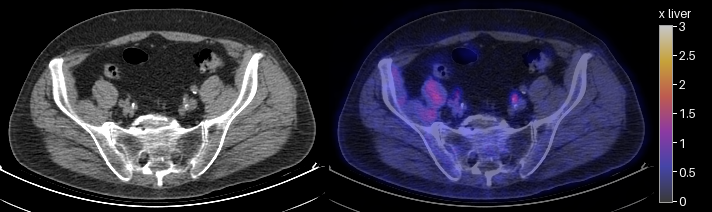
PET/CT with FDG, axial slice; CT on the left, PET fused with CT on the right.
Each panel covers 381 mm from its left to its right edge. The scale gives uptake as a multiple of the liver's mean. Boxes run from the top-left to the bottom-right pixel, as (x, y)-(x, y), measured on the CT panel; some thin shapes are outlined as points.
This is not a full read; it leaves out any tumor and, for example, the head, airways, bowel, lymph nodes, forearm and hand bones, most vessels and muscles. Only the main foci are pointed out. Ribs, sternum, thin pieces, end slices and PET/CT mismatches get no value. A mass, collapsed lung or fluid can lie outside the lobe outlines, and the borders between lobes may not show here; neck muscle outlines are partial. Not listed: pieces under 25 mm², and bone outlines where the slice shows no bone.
Pelvic level.
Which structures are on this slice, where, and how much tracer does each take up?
The left iliac artery is at (191, 86)-(197, 93). The right iliac artery is at (119, 100)-(123, 105). Left iliac vein at (185, 98)-(196, 110). The right iliac vein is at (123, 101)-(129, 110). Left deep back muscles at (166, 175)-(185, 185). Right deep back muscles, (134, 173)-(155, 186), mean uptake 0.4 times the liver's. Left gluteus maximus, (212, 130)-(285, 177), mean uptake 0.3 times the liver's. Right gluteus maximus (45, 138)-(109, 180): mean uptake 0.3 times the liver's. The left gluteus medius is at outline (274, 70) (283, 75) (292, 91) (291, 117) (283, 124) (259, 130) (226, 145) (229, 133) (269, 97), mean uptake 0.3 times the liver's. Right gluteus medius, outline (36, 96) (89, 139) (95, 149) (38, 126) (32, 119) (30, 109) (31, 100), mean uptake 0.4 times the liver's. Left gluteus minimus, outline (263, 61) (273, 68) (266, 95) (255, 109) (237, 120) (238, 114) (256, 92) (257, 69), mean uptake 0.3 times the liver's. Right gluteus minimus: (44, 78)-(52, 103). Left iliopsoas, (199, 53)-(250, 117), mean uptake 0.3 times the liver's. Right iliopsoas (66, 79)-(117, 124): mean uptake 0.8 times the liver's. The left ilium is at outline (256, 53) (260, 53) (261, 57) (257, 63) (257, 82) (253, 97) (229, 123) (219, 151) (210, 165) (202, 173) (193, 176) (192, 164) (204, 139) (204, 123) (221, 116) (236, 102) (250, 61), mean uptake 0.4 times the liver's. Right ilium, outline (55, 59) (62, 60) (60, 68) (70, 108) (95, 126) (110, 123) (110, 139) (130, 168) (130, 177) (127, 180) (113, 172) (92, 136) (55, 102) (49, 68) (50, 62), mean uptake 0.5 times the liver's. Sacrum, (110, 115)-(203, 184), mean uptake 0.4 times the liver's.